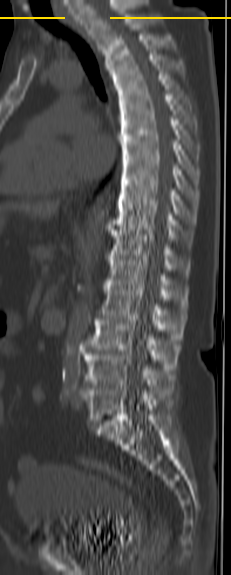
Sagittal CT along the spine; the yellow line, broken over the vertebra, marks the level of the next picture.
The line crosses the T1 vertebral body.
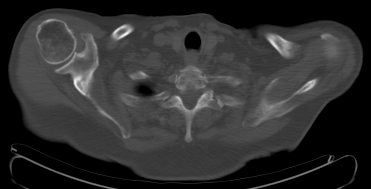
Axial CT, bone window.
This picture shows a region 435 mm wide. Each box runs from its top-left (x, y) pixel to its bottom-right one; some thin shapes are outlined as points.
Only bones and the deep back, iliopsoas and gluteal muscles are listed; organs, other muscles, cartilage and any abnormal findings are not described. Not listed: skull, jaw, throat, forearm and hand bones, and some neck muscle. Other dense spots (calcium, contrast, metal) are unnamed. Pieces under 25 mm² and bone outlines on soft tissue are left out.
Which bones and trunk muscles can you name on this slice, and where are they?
[{"structure": "part of C7", "location": "(181, 65) to (200, 73)"}, {"structure": "T1 vertebra", "location": "(176, 73) to (205, 90)"}, {"structure": "part of T2", "location": "outline (202, 94) (212, 96) (221, 107) (200, 108) (191, 119) (191, 139) (187, 141) (187, 120) (184, 113) (177, 107) (165, 108) (162, 104) (176, 95) (183, 106) (190, 110)"}, {"structure": "left 1st rib", "location": "(207, 77) to (240, 85)"}, {"structure": "left 2nd rib", "location": "(219, 97) to (241, 105)"}, {"structure": "right 1st rib", "location": "(130, 71) to (147, 79)"}, {"structure": "right 2nd rib", "location": "(121, 94) to (140, 106) and (152, 93) to (168, 100)"}, {"structure": "left clavicle", "location": "(268, 34) to (299, 57)"}, {"structure": "right clavicle", "location": "(111, 25) to (132, 40)"}, {"structure": "right humerus", "location": "(36, 19) to (76, 64)"}, {"structure": "left scapula", "location": "outline (313, 79) (318, 80) (310, 91) (296, 95) (289, 101) (291, 109) (250, 126) (255, 119) (249, 114) (258, 106) (265, 89) (270, 90) (267, 94) (272, 100) (282, 100) and (322, 34) to (340, 65)"}, {"structure": "right scapula", "location": "outline (83, 33) (91, 35) (97, 51) (97, 65) (92, 73) (90, 93) (122, 127) (125, 137) (111, 119) (100, 113) (92, 101) (75, 88) (69, 73) (55, 70) (74, 52) (80, 52) (85, 47) (81, 36)"}, {"structure": "left deep back muscles", "location": "(195, 108) to (218, 132)"}, {"structure": "right deep back muscles", "location": "(158, 109) to (184, 133)"}]